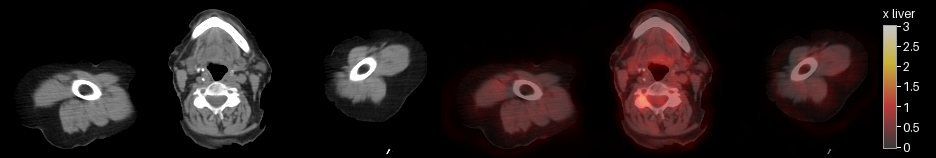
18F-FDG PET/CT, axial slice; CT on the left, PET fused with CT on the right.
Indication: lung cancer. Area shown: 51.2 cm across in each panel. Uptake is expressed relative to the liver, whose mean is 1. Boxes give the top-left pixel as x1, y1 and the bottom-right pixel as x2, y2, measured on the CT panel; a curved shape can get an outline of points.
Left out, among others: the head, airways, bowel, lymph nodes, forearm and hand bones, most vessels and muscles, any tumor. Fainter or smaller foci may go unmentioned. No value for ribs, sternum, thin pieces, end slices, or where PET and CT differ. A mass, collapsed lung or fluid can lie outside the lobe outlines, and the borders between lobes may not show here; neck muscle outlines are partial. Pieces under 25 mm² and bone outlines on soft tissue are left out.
Level of the middle cervical spine.
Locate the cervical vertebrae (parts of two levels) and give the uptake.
At x1=194 y1=82 x2=238 y2=118 and x1=194 y1=99 x2=199 y2=105; about 0.6 x liver.
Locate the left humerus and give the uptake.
At x1=351 y1=58 x2=376 y2=81; about 0.4 x liver.
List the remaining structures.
Right humerus: x1=72 y1=80 x2=100 y2=99; about 0.3 x liver